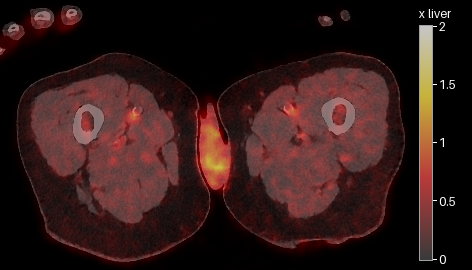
[18F]FDG PET/CT, axial slice; fused image.
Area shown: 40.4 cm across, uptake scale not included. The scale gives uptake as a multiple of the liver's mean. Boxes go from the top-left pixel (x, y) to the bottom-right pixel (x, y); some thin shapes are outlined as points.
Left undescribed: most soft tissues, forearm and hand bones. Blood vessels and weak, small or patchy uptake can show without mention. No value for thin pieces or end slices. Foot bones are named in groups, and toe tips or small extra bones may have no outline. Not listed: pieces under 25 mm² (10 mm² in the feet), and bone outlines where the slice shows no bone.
The slice passes through the thighs.
Left femur, (321, 96) to (356, 133), about 0.3 x liver. Right femur, (73, 103) to (104, 144), about 0.3 x liver.
Increased uptake between the thighs covers (199, 124) to (228, 185) (up to 1.5 x liver).